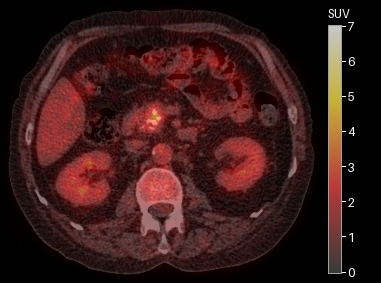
PET/CT with FDG, axial view; PET fused with CT.
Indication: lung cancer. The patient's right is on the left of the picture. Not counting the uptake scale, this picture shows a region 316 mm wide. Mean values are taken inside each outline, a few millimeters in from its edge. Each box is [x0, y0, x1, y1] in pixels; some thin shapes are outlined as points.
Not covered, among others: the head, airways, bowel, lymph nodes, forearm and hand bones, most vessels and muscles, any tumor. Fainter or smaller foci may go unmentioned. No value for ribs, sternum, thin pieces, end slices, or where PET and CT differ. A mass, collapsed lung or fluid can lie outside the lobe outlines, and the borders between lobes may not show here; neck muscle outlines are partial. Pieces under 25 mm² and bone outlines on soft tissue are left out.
The slice passes through the abdomen.
| Structure | Location | Uptake |
|---|---|---|
| left kidney | [216, 138, 265, 189] | SUVmean about 2.3, above the liver |
| right kidney | [56, 150, 110, 204] | SUVmean about 2.3, above the liver |
| liver | [36, 78, 85, 164] | SUVmean about 1.8 |
| pancreas | [142, 108, 152, 117] and [143, 124, 152, 129] | - |
| aorta | [153, 142, 172, 163] | SUVmean about 2.2, above the liver |
| inferior vena cava | [126, 139, 142, 152] | - |
| left deep back muscles | [173, 221, 241, 255] | SUVmean about 0.7 |
| right deep back muscles | [88, 230, 156, 257] | SUVmean about 0.7 |
| left psoas | [185, 176, 207, 207] | SUVmean about 0.8 |
| right psoas | [117, 185, 135, 214] | SUVmean about 1.0 |
| vertebrae (parts of two levels) | [136, 168, 184, 235] and [166, 218, 175, 231] and [148, 219, 158, 231] and [159, 235, 168, 252] | SUVmean about 2.2 |
| right ribs | [26, 124, 31, 143] and [36, 190, 45, 203] and [71, 222, 81, 229] | - |
| left ribs | [288, 107, 296, 123] and [288, 156, 296, 175] and [251, 210, 261, 215] | - |